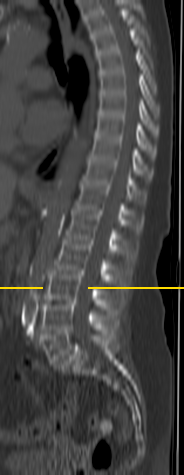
The yellow line on this side view shows where the following axial slice lies.
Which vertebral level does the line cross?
Level: L3.
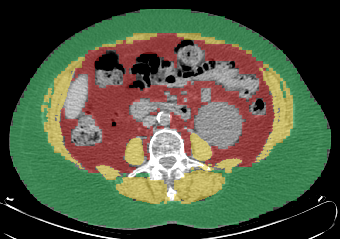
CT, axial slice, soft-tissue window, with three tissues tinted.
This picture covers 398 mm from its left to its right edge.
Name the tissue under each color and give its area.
Red: visceral fat, 163 cm²
Yellow: skeletal muscle, 100 cm²
Green: subcutaneous fat, 324 cm²